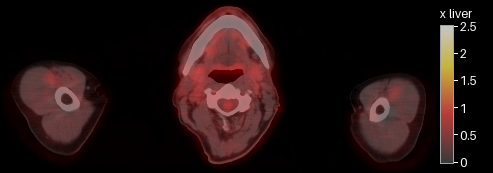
PET/CT with FDG, axial view; PET fused with CT.
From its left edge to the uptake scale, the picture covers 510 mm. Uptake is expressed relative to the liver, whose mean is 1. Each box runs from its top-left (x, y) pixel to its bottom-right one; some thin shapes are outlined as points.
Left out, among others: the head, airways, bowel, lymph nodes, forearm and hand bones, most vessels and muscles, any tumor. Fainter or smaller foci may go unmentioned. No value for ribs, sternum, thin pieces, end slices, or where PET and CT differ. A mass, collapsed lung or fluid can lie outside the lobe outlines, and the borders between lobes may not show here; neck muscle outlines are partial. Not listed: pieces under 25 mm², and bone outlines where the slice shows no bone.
Level of the middle cervical spine.
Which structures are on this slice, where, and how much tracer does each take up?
| Structure | Location | Uptake |
|---|---|---|
| left humerus | (370, 98) to (389, 121) | mean uptake 0.3 times the liver's |
| right humerus | (55, 87) to (78, 110) | mean uptake 0.2 times the liver's |
| cervical vertebrae (parts of two levels) | (205, 84) to (251, 115) and (223, 124) to (227, 129) | mean uptake 0.4 times the liver's |